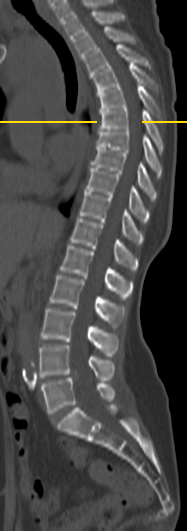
Sagittal CT along the spine; the yellow line, broken over the vertebra, marks the level of the next picture.
Level: T7.
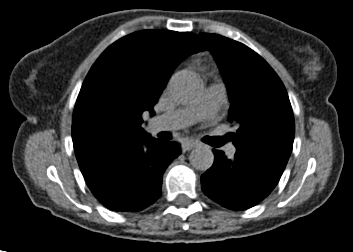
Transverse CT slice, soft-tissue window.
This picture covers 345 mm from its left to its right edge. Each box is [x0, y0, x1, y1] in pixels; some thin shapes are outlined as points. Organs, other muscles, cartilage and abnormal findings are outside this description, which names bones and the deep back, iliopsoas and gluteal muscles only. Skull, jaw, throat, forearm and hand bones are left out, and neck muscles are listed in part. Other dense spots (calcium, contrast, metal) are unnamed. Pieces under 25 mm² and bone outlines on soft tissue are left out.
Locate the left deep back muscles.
At [190, 214, 224, 229].
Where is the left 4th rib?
At [288, 93, 298, 115].
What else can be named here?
Left 6th rib: [279, 171, 289, 192]
T7 vertebra: [167, 167, 195, 200] and [156, 205, 201, 218]
Left 5th rib: [293, 139, 300, 155]
Right 7th rib: [98, 207, 124, 221]
Right deep back muscles: [144, 216, 180, 230]
Right 6th rib: [74, 170, 84, 193]
Left 7th rib: [242, 207, 263, 216]
Right scapula: [47, 166, 91, 211]
Right 4th rib: [70, 82, 80, 109]
Sternum: [166, 19, 192, 31]
Left scapula: [278, 158, 315, 206]
Right 5th rib: [65, 137, 72, 155]
Left 3rd rib: [235, 33, 260, 53]